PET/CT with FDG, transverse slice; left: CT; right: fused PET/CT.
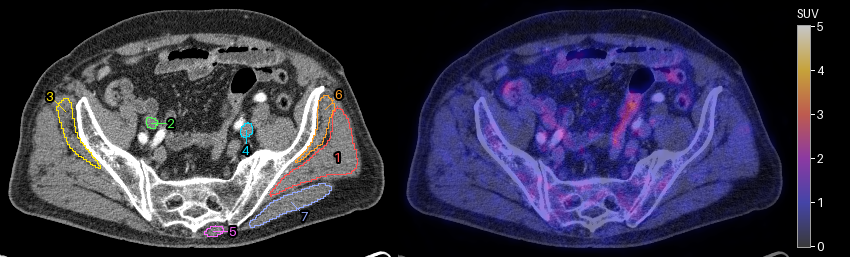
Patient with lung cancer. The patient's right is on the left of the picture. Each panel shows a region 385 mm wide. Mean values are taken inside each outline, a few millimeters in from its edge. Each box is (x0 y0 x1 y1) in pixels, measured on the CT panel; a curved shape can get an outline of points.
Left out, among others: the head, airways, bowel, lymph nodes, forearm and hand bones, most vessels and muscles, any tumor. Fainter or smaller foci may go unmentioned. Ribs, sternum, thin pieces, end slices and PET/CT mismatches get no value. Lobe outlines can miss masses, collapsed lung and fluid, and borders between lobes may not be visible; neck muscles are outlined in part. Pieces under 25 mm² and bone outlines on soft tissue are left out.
Pelvis.
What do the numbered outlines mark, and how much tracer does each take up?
1: left gluteus medius, mean SUV 0.8
2: right iliac vein
3: right gluteus minimus, mean SUV 0.7
4: left iliac vein
5: left paraspinal muscles
6: left gluteus minimus, mean SUV 0.8
7: left gluteus maximus, mean SUV 0.7
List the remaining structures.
Left iliac artery: (253 97 263 101)
Right iliac artery: (138 132 146 142)
Right paraspinal muscles: (169 228 188 238)
Right gluteus maximus: outline 39,185 68,185 91,192 139,214 149,223 151,230 140,230 123,222 47,201 36,190; mean SUV 0.7
Right gluteus medius: outline 44,109 52,112 65,150 111,182 117,188 114,193 80,182 44,182 36,177 33,146 38,115; mean SUV 0.8
Left iliopsoas muscle: (250 88 311 150); mean SUV 0.7
Right iliopsoas muscle: outline 78,85 92,92 110,111 117,111 121,106 129,106 134,111 134,130 125,145 115,144 107,136 87,98 76,93; mean SUV 0.7
Left iliac bone: outline 320,86 323,90 317,100 311,141 283,169 254,211 233,227 236,218 233,214 243,202 244,191 258,161 256,152 263,149 282,151 293,141 310,92; mean SUV 1.0
Right iliac bone: outline 83,97 109,141 139,162 148,211 145,216 130,201 123,186 81,141 76,105; mean SUV 1.1
Sacrum: (143 155 257 231); mean SUV 1.1